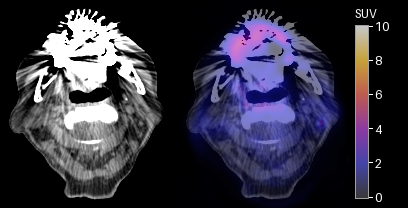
PET/CT with FDG, axial view; CT on the left, PET fused with CT on the right.
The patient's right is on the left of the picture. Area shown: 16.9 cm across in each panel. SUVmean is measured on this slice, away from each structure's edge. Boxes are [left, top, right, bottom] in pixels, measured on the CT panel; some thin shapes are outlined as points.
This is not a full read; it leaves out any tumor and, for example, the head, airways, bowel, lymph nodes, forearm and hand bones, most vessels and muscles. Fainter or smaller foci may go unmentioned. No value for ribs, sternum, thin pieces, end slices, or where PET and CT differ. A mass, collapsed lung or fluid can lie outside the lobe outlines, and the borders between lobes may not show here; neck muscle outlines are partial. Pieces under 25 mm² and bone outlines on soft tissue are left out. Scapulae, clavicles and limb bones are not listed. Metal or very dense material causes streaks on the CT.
Level of the upper cervical spine.
On this slice:
Cervical vertebrae (parts of two levels): [74, 104, 116, 122] and [64, 112, 74, 128] and [86, 141, 99, 143]; SUVmean about 2.1
A focus of increased uptake lies at the level of the upper neck, over 4 cm in front of the spine, at [53, 25, 108, 59]; peak SUV 4.8 in this picture.